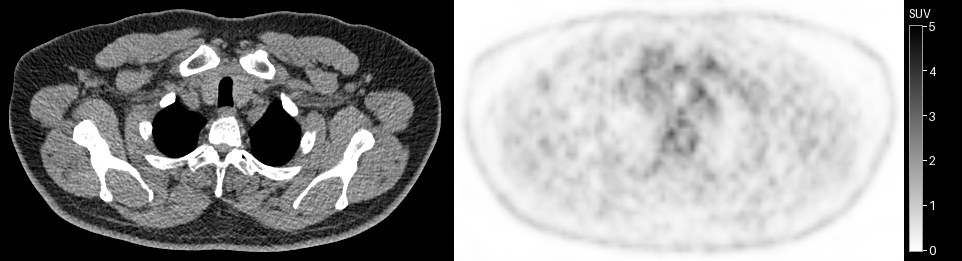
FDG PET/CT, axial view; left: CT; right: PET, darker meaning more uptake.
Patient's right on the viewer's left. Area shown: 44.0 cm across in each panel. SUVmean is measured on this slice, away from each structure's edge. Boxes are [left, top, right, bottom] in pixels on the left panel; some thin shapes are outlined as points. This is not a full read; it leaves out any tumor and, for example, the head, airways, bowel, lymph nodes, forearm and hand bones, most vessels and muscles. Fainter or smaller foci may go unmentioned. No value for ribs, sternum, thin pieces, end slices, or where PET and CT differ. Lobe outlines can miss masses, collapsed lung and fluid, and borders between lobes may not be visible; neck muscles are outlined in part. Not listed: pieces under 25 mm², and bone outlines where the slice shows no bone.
Lower neck and top of the chest.
Left upper lobe [250, 104, 298, 165]: SUVmean 0.5. Right upper lobe [153, 104, 204, 157]: SUVmean 0.5. Left thyroid lobe, [228, 66, 251, 106], SUVmean 2.1. Right thyroid lobe [202, 66, 227, 103]: SUVmean 1.6. The left deep back muscles are at [225, 167, 257, 198], SUVmean 0.9. Right deep back muscles, [182, 166, 215, 197], SUVmean 0.8. Left clavicle [241, 51, 276, 79]: SUVmean 2.0. Right clavicle, [177, 46, 218, 75], SUVmean 1.9. Left scapula, outline 358,129 368,131 373,144 357,158 355,172 346,189 346,205 336,207 343,184 339,178 329,177 311,186 295,206 295,201 312,180 341,159, SUVmean 0.9. Right scapula outline 86,119 94,123 110,144 110,154 137,172 150,195 128,171 109,169 104,179 111,199 101,197 101,185 91,164 90,151 73,139 75,126: SUVmean 0.9. The vertebrae (parts of two levels) are at [208, 118, 240, 144] and [190, 147, 217, 169] and [227, 150, 252, 174] and [224, 158, 232, 163] and [216, 170, 223, 195], SUVmean 1.9. Right ribs: [161, 93, 173, 106] and [141, 122, 152, 138] and outline 204,144 199,154 172,168 153,165 147,158 150,155 159,158 183,158. Left ribs: [282, 96, 297, 115] and [301, 133, 314, 152] and outline 241,145 247,153 265,166 276,169 298,167 298,171 284,178 268,177 254,170 242,154.